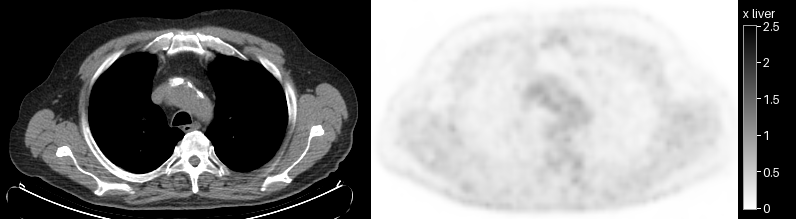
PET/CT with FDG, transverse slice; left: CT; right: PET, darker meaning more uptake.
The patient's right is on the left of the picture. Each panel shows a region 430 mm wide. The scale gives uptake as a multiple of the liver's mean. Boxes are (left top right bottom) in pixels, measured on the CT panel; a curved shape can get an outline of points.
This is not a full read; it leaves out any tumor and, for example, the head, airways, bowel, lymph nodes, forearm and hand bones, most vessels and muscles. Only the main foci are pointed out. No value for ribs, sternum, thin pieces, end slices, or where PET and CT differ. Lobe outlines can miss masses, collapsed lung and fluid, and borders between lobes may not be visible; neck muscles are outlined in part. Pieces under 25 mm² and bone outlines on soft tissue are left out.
Chest.
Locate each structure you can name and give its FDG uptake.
| Structure | Location | Uptake |
|---|---|---|
| left upper lobe | (206 55 287 171) | mean uptake 0.2 times the liver's |
| right upper lobe | (88 53 183 173) | mean uptake 0.2 times the liver's |
| aorta | (169 84 213 120) | mean uptake 0.6 times the liver's |
| left deep back muscles | (199 173 222 191) | mean uptake 0.5 times the liver's |
| right deep back muscles | (162 173 189 191) | mean uptake 0.3 times the liver's |
| left scapula | outline 318,125 321,127 323,132 320,135 313,136 310,139 308,147 304,154 290,168 287,173 290,180 288,182 283,180 274,180 269,182 263,188 263,183 267,177 283,172 302,155 307,147 308,139 312,127 | - |
| right scapula | outline 63,146 69,148 78,166 84,171 94,175 100,180 105,182 125,183 128,185 130,190 122,188 109,188 100,194 96,193 95,191 97,188 97,182 90,174 80,170 69,155 63,156 57,155 56,153 58,148 | - |
| sternum | (167 32 204 54) | - |
| vertebrae (parts of two levels) | (181 131 208 150) and (168 149 220 175) and (189 172 198 192) | - |
| right ribs | (92 53 119 82) and outline 86,128 102,155 126,173 148,174 162,166 176,148 179,156 165,172 143,181 128,180 110,171 99,160 86,140 | - |
| left ribs | (233 50 245 59) and (260 58 280 78) and (286 85 295 121) and (209 147 223 172) | - |